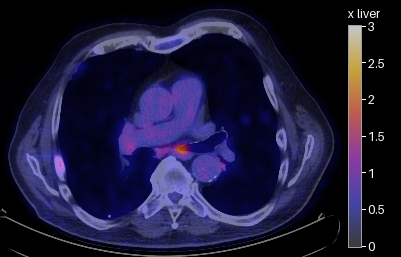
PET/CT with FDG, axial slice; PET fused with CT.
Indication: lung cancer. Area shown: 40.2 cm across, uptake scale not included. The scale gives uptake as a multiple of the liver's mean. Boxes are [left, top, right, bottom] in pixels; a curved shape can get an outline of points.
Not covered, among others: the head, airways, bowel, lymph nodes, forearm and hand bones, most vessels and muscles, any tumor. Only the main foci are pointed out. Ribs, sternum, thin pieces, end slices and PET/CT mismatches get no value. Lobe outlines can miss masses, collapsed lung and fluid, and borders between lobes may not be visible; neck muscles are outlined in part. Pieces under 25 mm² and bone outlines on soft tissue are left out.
Chest.
On this slice:
Left lower lobe: [203, 150, 279, 214]; mean uptake 0.2 times the liver's
Right lower lobe: [68, 154, 157, 218]; mean uptake 0.3 times the liver's
Right middle lobe: [71, 119, 108, 163]
Left upper lobe: [171, 35, 278, 153]; mean uptake 0.2 times the liver's
Right upper lobe: [59, 50, 163, 167]; mean uptake 0.2 times the liver's
Aorta: [139, 87, 172, 119] and [192, 154, 222, 181]; mean uptake 0.8 times the liver's
Pulmonary artery: outline 189,79 197,81 200,86 192,124 170,141 128,146 126,140 132,133 173,117 172,88 177,82 and [224, 149, 233, 159]; mean uptake 0.7 times the liver's
Left deep back muscles: [180, 211, 212, 231]; mean uptake 0.3 times the liver's
Right deep back muscles: [136, 211, 169, 231]; mean uptake 0.3 times the liver's
Left scapula: outline 308,135 311,135 313,138 310,155 304,161 294,182 288,185 302,164
Right scapula: outline 27,154 37,160 42,176 48,186 57,192 57,195 53,194 46,187 42,179 33,172 28,162
Sternum: [151, 31, 187, 53]
Vertebrae (parts of two levels): [145, 158, 205, 217] and [169, 209, 180, 221]
Right ribs: [52, 97, 60, 137] and [55, 158, 64, 179] and [138, 182, 158, 212] and [60, 186, 70, 200] and outline 78,208 93,218 114,225 103,229 93,227 79,218 75,212
Left ribs: [234, 36, 242, 39] and [264, 77, 277, 109] and [276, 130, 285, 150] and [278, 162, 287, 183] and outline 196,184 198,192 212,207 232,217 247,217 268,205 272,208 262,219 250,225 218,220 210,217 193,197 192,191
There is a focus of increased uptake in the chest, near the midline (peak uptake 2.2 times the liver's mean), at [175, 144, 187, 154].